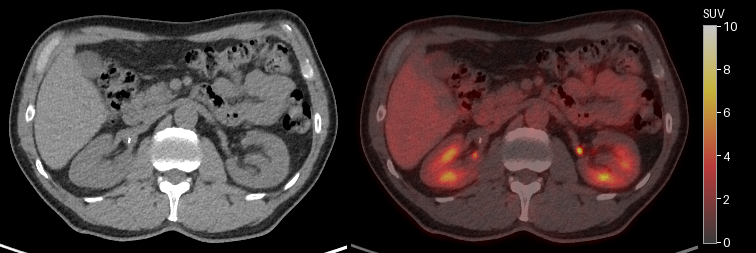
FDG PET/CT, transverse slice; CT on the left, PET fused with CT on the right.
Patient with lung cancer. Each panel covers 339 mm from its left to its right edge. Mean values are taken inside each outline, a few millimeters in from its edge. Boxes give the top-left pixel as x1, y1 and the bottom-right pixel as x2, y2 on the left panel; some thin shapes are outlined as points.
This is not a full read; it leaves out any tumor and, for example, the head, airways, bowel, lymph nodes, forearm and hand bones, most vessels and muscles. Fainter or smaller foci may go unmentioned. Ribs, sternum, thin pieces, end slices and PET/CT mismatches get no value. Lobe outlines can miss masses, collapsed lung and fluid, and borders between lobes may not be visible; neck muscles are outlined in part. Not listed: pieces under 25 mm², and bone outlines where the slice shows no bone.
Abdominal level.
Outlined structures:
Gallbladder: x1=76 y1=51 x2=102 y2=77; mean SUV 0.9
Left kidney: x1=227 y1=131 x2=289 y2=187; mean SUV 2.9
Right kidney: x1=70 y1=134 x2=130 y2=187; mean SUV 3.1
Liver: x1=34 y1=46 x2=107 y2=168; mean SUV 1.9
Pancreas: x1=139 y1=82 x2=173 y2=105; mean SUV 1.4
Aorta: x1=174 y1=105 x2=198 y2=127; mean SUV 1.7
IVC: x1=142 y1=105 x2=164 y2=122; mean SUV 1.6
Left paraspinal muscles: x1=180 y1=190 x2=260 y2=228; mean SUV 0.6
Right paraspinal muscles: x1=86 y1=190 x2=167 y2=225; mean SUV 0.6
Left psoas muscle: x1=201 y1=142 x2=223 y2=180; mean SUV 0.6
Right psoas muscle: x1=130 y1=144 x2=149 y2=177; mean SUV 0.7
Vertebrae (parts of two levels): x1=156 y1=129 x2=195 y2=140 and x1=156 y1=164 x2=196 y2=171 and x1=160 y1=182 x2=188 y2=220; mean SUV 0.7
Right ribs: x1=26 y1=105 x2=33 y2=121 and x1=36 y1=160 x2=46 y2=176 and x1=85 y1=198 x2=101 y2=201
Left ribs: x1=315 y1=114 x2=320 y2=131 and x1=285 y1=175 x2=298 y2=188 and x1=246 y1=194 x2=263 y2=199
On PET there is increased uptake at x1=225 y1=147 x2=231 y2=154, x1=244 y1=172 x2=264 y2=182 and x1=269 y1=160 x2=277 y2=167, in or next to the left kidney (highest among them: SUV up to 8.6 here). On PET there is increased uptake at x1=89 y1=147 x2=105 y2=162 and x1=89 y1=171 x2=106 y2=182, in or next to the right kidney (highest among them: SUV up to 5.9 here).